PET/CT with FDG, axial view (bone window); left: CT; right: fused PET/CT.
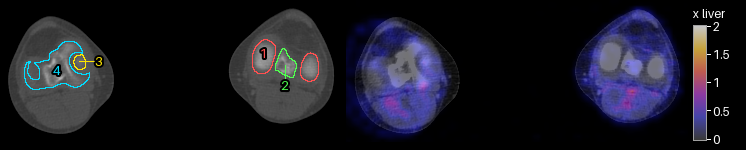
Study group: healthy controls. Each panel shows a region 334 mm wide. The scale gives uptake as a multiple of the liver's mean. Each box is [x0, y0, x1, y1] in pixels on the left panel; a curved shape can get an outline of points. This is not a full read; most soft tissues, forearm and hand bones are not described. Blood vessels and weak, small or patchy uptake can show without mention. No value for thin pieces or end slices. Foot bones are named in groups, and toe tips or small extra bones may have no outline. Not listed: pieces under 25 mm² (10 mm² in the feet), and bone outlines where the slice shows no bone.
At or near the knees.
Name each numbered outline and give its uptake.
1: left femur, mean uptake 0.1 times the liver's
2: left tibia
3: right femur
4: right tibia, mean uptake 0.1 times the liver's